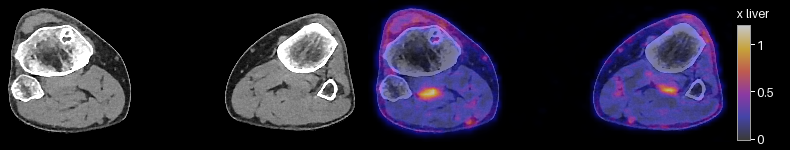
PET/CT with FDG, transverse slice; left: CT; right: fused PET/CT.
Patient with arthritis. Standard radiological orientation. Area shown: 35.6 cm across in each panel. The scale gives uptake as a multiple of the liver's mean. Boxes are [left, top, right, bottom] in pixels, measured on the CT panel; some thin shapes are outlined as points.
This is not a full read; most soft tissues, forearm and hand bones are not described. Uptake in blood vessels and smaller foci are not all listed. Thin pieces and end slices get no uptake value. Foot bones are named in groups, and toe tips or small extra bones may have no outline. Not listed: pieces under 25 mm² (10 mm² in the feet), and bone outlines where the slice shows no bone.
At or near the knees.
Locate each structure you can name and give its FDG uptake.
Left fibula [319, 80, 336, 99]: about 0.1 x liver. Right fibula [11, 76, 43, 101]: about 0.1 x liver. Left tibia [277, 22, 336, 73]: about 0.1 x liver. Right tibia [16, 25, 92, 76]: about 0.1 x liver.